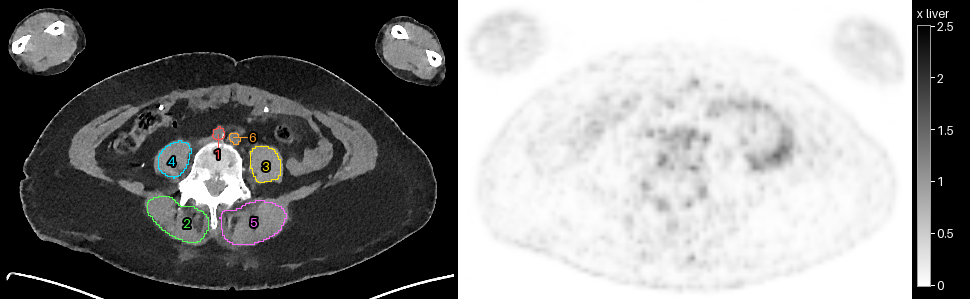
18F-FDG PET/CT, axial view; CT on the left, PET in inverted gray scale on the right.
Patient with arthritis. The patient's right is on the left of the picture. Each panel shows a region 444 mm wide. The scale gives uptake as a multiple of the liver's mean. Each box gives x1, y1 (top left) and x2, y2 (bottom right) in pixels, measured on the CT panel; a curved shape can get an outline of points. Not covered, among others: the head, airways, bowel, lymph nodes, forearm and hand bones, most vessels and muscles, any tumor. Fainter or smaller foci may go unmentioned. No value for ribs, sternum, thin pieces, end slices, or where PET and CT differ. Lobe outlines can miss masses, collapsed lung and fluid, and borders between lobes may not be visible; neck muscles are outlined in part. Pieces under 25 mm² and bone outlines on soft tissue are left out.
Abdomen.
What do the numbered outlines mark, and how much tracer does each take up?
1: right common iliac artery
2: right paraspinal muscles, about 0.2 x liver
3: left psoas muscle, about 0.2 x liver
4: right psoas muscle, about 0.2 x liver
5: left paraspinal muscles, about 0.2 x liver
6: left common iliac artery
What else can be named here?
Vertebra: x1=179 y1=145 x2=247 y2=233; about 0.5 x liver